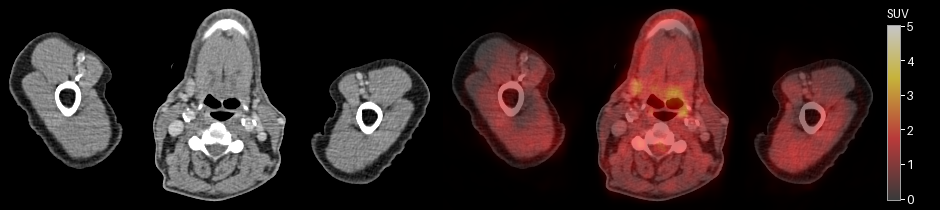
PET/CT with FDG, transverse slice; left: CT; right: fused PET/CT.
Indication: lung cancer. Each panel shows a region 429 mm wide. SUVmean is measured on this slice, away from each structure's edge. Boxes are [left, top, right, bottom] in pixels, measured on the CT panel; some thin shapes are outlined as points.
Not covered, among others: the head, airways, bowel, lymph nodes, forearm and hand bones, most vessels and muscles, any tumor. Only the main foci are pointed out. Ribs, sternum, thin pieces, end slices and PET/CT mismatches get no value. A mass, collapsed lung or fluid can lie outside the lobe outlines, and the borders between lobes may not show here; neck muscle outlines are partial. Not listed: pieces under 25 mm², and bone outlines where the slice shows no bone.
Level of the middle cervical spine.
Structures:
- Left humerus: [357, 101, 381, 133]; SUVmean about 0.6
- Right humerus: [55, 80, 80, 115]; SUVmean about 0.9
- Cervical vertebrae (parts of two levels): [210, 123, 224, 133] and [188, 130, 216, 154] and [219, 132, 243, 149]
There is a focus of increased uptake at the level of the middle of the neck, left of the midline, in front of the spine (peak SUV 3.0 in this picture), at [227, 90, 235, 94].